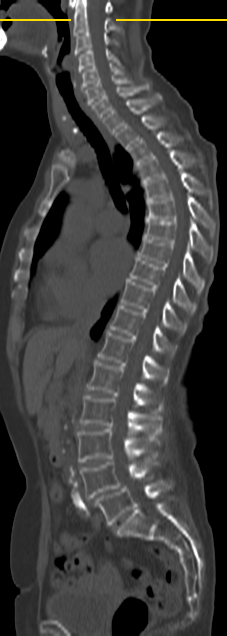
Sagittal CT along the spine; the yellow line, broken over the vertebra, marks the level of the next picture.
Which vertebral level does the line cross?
The line crosses the C2 vertebral body.
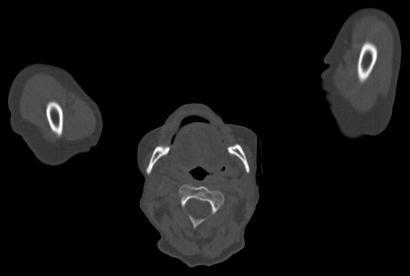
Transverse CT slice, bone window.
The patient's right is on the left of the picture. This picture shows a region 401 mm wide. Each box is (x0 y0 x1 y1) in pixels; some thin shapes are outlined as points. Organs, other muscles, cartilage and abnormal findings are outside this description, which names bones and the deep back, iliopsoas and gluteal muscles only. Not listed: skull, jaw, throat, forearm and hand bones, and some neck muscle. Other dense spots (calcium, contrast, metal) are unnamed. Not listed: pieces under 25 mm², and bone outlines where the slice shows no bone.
C2: (179 185 224 212) and (190 216 203 227). Left humerus at (357 39 377 84). The right humerus is at (46 100 63 136).